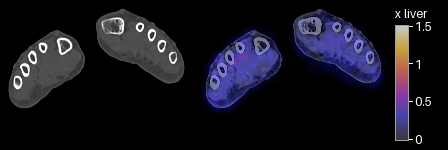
18F-FDG PET/CT, axial slice (bone window); left: CT; right: fused PET/CT.
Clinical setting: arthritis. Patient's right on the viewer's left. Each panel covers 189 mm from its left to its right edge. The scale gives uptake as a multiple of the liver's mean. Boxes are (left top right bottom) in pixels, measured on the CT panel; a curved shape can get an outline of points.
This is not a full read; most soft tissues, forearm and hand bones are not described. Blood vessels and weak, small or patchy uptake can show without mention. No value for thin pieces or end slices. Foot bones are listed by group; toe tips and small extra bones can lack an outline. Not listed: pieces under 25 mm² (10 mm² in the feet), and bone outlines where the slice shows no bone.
The slice passes through the ankles or feet.
Anatomy and uptake:
Left metatarsals: (102 15 124 34) and (147 28 166 51) and (168 51 176 64) and (136 22 144 31); about 0.1 x liver
Right metatarsals: outline 39,42 46,43 46,51 38,52 37,62 30,66 29,76 24,78 23,84 16,90 13,87 13,78 21,71 19,66 27,59 28,51 37,49 and (56 37 72 54); about 0.1 x liver